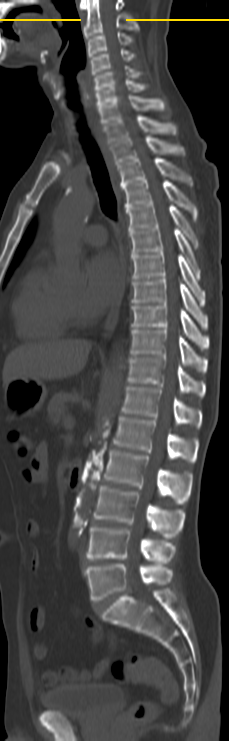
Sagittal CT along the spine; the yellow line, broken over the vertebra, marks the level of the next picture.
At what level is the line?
The slice is at C2.
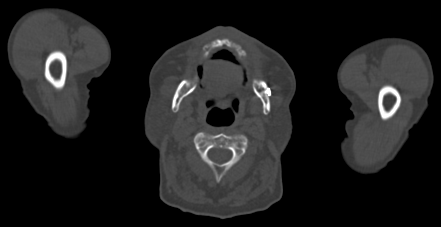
Transverse CT slice, bone window.
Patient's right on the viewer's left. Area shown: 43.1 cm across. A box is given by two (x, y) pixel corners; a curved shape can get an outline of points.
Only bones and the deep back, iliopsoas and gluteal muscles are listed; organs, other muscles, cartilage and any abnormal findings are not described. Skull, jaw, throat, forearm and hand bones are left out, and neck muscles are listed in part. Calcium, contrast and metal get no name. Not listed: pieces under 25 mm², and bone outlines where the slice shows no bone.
| Structure | Location |
|---|---|
| C2 | (194, 132)-(247, 182) |
| left humerus | (377, 84)-(400, 121) |
| right humerus | (44, 49)-(66, 90) |